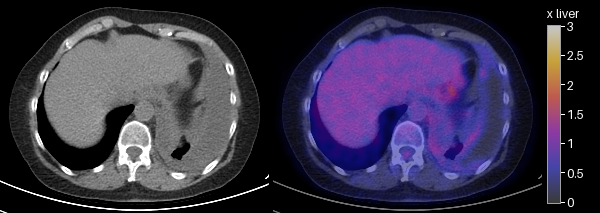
[18F]FDG PET/CT, axial view; CT on the left, PET fused with CT on the right.
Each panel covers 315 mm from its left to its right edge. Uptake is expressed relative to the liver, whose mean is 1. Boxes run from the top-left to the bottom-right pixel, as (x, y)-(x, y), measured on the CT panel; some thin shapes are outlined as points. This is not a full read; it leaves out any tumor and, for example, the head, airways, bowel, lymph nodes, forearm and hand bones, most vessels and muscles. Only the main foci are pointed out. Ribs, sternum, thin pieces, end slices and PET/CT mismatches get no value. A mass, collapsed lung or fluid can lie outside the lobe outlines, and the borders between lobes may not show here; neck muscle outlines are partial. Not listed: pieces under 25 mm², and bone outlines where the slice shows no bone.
Level of the lung bases and upper abdomen.
Liver (43, 35)-(191, 146): here 1.0 times the whole liver's mean. Left lower lobe: (173, 143)-(184, 158). Right lower lobe outline (41, 97) (41, 111) (52, 133) (66, 146) (78, 150) (95, 147) (103, 140) (108, 128) (107, 115) (111, 111) (129, 105) (133, 108) (125, 116) (115, 142) (105, 158) (91, 168) (75, 169) (62, 164) (47, 149) (39, 135) (37, 106): mean uptake 0.6 times the liver's. Stomach: (174, 72)-(189, 89) and (155, 86)-(168, 99). The aorta is at (134, 100)-(154, 121), mean uptake 0.8 times the liver's. Inferior vena cava at (111, 96)-(122, 104). Left deep back muscles, (137, 165)-(176, 188), mean uptake 0.3 times the liver's. The right deep back muscles are at (82, 164)-(126, 187), mean uptake 0.4 times the liver's. Vertebrae (parts of two levels), (117, 121)-(150, 168) and (121, 160)-(144, 181), mean uptake 0.8 times the liver's. Right ribs at (62, 41)-(69, 49) and (40, 71)-(47, 83) and (32, 98)-(36, 111) and (35, 132)-(43, 148) and (93, 165)-(102, 171) and (61, 166)-(73, 175). The left ribs are at (226, 64)-(233, 75) and (230, 93)-(234, 103) and (230, 121)-(235, 136) and (203, 160)-(217, 173) and (171, 173)-(184, 178).